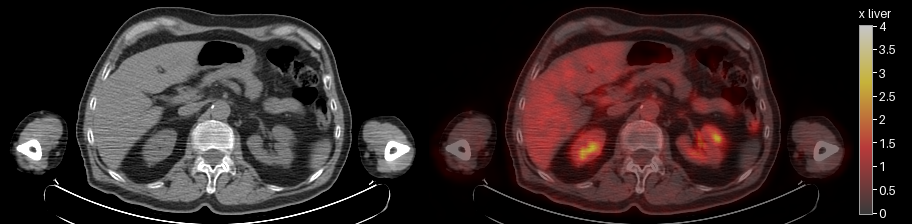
18F-FDG PET/CT, axial slice; CT on the left, PET fused with CT on the right.
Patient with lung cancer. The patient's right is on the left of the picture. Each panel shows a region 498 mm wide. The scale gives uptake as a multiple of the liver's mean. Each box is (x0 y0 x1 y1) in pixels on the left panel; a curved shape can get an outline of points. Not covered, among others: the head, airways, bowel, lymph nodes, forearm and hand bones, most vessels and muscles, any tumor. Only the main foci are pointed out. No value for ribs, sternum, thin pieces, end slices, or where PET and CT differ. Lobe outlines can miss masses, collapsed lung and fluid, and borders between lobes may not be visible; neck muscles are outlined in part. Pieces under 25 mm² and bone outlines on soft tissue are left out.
Abdomen.
Structures:
- Left kidney: (247 125 292 164); mean uptake 1.2 times the liver's
- Right kidney: (143 129 175 164); mean uptake 1.8 times the liver's
- Liver: (93 41 204 168); mean uptake on this slice 1.0 times the whole liver's mean
- Pancreas: (202 69 261 100); mean uptake 0.6 times the liver's
- Spleen: (311 140 330 168)
- Stomach: (194 39 255 70); mean uptake 0.4 times the liver's
- Aorta: (210 99 229 119); mean uptake 0.8 times the liver's
- Inferior vena cava: (178 102 200 115)
- Portal and splenic vein: (173 89 196 102) and (224 80 241 93)
- Left deep back muscles: (218 171 266 202); mean uptake 0.4 times the liver's
- Right deep back muscles: (156 173 204 199); mean uptake 0.4 times the liver's
- Right psoas: (186 147 190 156)
- Left humerus: (385 141 409 161); mean uptake 0.2 times the liver's
- Right humerus: (17 139 41 160); mean uptake 0.2 times the liver's
- Vertebrae (parts of two levels): (193 120 233 150) and (222 156 235 174) and (192 157 202 173) and (200 164 226 193)
- Right ribs: (102 65 109 79) and (91 98 95 109) and (88 129 92 143) and (109 170 123 180) and (148 183 162 187)
- Left ribs: (324 76 330 88) and (331 100 335 109) and (335 126 339 137) and (310 170 322 181) and (269 186 282 190)
Increased uptake in or close to the left kidney lies at (284 134 291 141); peak uptake 2.7 times the liver's mean. Increased uptake in or close to the right kidney lies at (151 143 168 158); peak uptake 2.9 times the liver's mean.